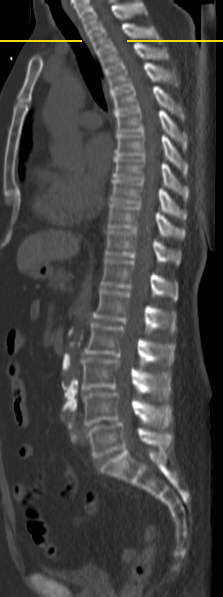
The yellow line on this side view shows where the following axial slice lies.
The slice is at T2.
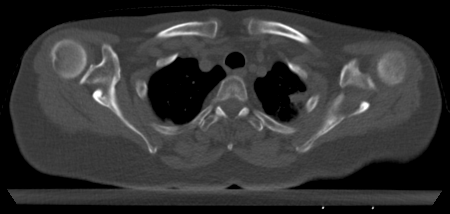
Axial CT, bone window.
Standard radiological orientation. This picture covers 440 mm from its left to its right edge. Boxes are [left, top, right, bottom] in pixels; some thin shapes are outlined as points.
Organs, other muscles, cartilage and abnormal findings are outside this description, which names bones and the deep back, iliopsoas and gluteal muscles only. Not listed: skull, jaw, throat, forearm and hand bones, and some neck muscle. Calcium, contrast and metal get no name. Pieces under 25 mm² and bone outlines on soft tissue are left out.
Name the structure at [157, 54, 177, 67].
Right 1st rib.
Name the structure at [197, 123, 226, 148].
Right deep back muscles.
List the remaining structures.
Right scapula: outline 104,44 111,48 118,60 119,78 114,87 119,106 155,148 152,152 138,134 125,125 121,126 123,124 115,114 92,98 93,84 80,83 88,66 102,60
Left clavicle: [249, 22, 311, 45]
Left 2nd rib: [306, 95, 317, 111]
Left humerus: [376, 51, 405, 85]
Right 3rd rib: [152, 124, 182, 134] and [186, 106, 212, 128]
Right humerus: [50, 39, 87, 78]
Right 2nd rib: [136, 81, 146, 97]
Left 3rd rib: outline 256,112 287,128 294,129 294,131 281,133 280,131 272,130 264,125
Left 1st rib: [287, 61, 306, 77]
T2 vertebra: [217, 75, 246, 100]
Left scapula: outline 339,97 342,98 338,114 352,113 361,101 370,106 364,112 346,118 306,150 299,150 297,148 326,115 329,104 and [340, 60, 375, 89]
Part of T3: [201, 106, 225, 130] and [249, 118, 262, 130] and [238, 108, 248, 114]
Left deep back muscles: [235, 121, 262, 147]
Right clavicle: [154, 21, 216, 39]